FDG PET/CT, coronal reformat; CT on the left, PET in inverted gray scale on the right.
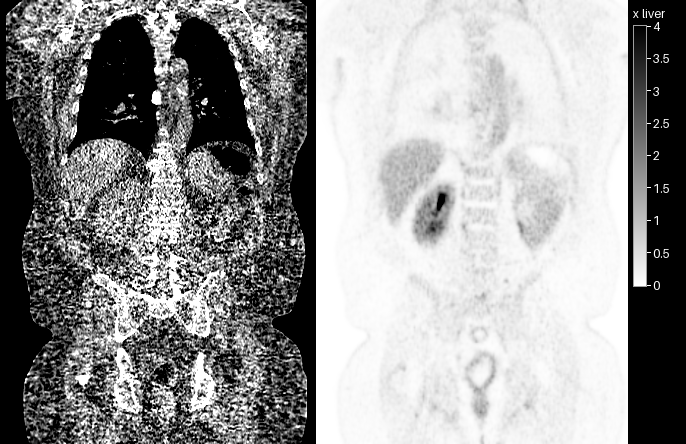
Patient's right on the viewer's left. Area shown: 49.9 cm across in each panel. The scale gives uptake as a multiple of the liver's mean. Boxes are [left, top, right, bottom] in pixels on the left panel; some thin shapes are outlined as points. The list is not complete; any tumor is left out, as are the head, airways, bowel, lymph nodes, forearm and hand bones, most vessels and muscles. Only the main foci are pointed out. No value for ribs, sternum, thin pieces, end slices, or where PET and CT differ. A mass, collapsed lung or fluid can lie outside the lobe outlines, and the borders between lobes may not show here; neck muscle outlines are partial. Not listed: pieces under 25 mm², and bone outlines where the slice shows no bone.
The plane lies in the back part of the trunk.
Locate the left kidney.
At [214, 226, 224, 241].
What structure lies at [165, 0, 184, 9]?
Left deep back muscles, mean uptake 0.5 times the liver's.
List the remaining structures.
Left psoas: [181, 207, 197, 250]; mean uptake 0.2 times the liver's
Spleen: [185, 152, 229, 198]; mean uptake 0.6 times the liver's
Right ilium: outline 94,274 107,275 124,292 126,314 134,332 119,343 115,340 117,314 115,300 103,286 94,282 92,277; mean uptake 0.4 times the liver's
Liver: [67, 141, 126, 220]; mean uptake on this slice 1.0 times the whole liver's mean
Right psoas: [127, 202, 147, 260]; mean uptake 0.2 times the liver's
Right deep back muscles: [137, 0, 156, 9]; mean uptake 0.4 times the liver's
Left hip bone: [191, 353, 213, 411]; mean uptake 0.3 times the liver's
Right upper lobe: [83, 19, 151, 93]; mean uptake 0.2 times the liver's
Left lower lobe: [185, 67, 254, 154]; mean uptake 0.2 times the liver's
Left ribs: [193, 9, 203, 14] and [174, 23, 179, 28] and [219, 28, 228, 36] and [229, 44, 235, 53] and [235, 62, 240, 69] and [240, 79, 245, 88] and [244, 97, 248, 107] and [247, 119, 252, 129] and [255, 144, 260, 154] and [257, 173, 262, 184] and [254, 202, 257, 210]
Vertebrae (parts of 13 levels): [155, 1, 164, 9] and outline 179,4 183,4 184,6 182,11 173,13 173,21 168,20 162,15 163,12 171,12 and [136, 6, 157, 21] and [149, 21, 173, 39] and [154, 41, 170, 55] and [155, 56, 168, 69] and [157, 70, 164, 75] and [157, 149, 173, 162] and [154, 166, 176, 181] and [152, 185, 178, 203] and [151, 207, 179, 226] and [149, 230, 176, 242] and [141, 254, 156, 266] and [169, 255, 185, 267] and [132, 271, 154, 288] and [169, 271, 189, 286]; mean uptake 0.5 times the liver's
Right scapula: outline 72,0 82,0 85,3 90,3 90,5 83,8 76,15 71,36 68,40 63,41 60,37 62,29 65,26 68,28 72,24 75,14 76,7; mean uptake 0.3 times the liver's
Right lower lobe: [68, 73, 154, 160]; mean uptake 0.2 times the liver's
Aorta: [169, 60, 192, 150]; mean uptake 0.9 times the liver's
Right ribs: outline 131,7 135,7 134,12 130,12 126,15 118,15 111,21 107,22 107,19 114,13 120,12 121,10 130,9 and [91, 34, 98, 41] and [85, 50, 90, 58] and [80, 66, 86, 74] and [76, 84, 82, 93] and [73, 103, 78, 113] and [71, 126, 76, 137] and [62, 154, 66, 163] and [61, 179, 65, 185] and [65, 202, 67, 207]
Right gluteus medius: [75, 284, 112, 361]; mean uptake 0.2 times the liver's
Left scapula: outline 238,0 246,0 243,6 253,30 260,32 264,44 262,52 259,52 253,43 250,23 246,16 239,9 230,5 and [208, 0, 212, 2]; mean uptake 0.3 times the liver's
Sacrum: [126, 290, 195, 330]; mean uptake 0.4 times the liver's
Right hip bone: [113, 347, 139, 412]; mean uptake 0.3 times the liver's
Left gluteus maximus: [224, 312, 261, 443]; mean uptake 0.2 times the liver's
Right kidney: [94, 182, 139, 244]; mean uptake 1.8 times the liver's
Right gluteus maximus: [68, 393, 93, 443] and [70, 338, 81, 358]; mean uptake 0.2 times the liver's
Left upper lobe: [174, 19, 234, 74]; mean uptake 0.2 times the liver's
Left ilium: outline 214,271 223,271 224,274 215,281 207,295 206,311 209,332 206,336 196,335 190,332 196,308 196,292 207,275; mean uptake 0.4 times the liver's
Left gluteus medius: [209, 281, 237, 346]; mean uptake 0.2 times the liver's
Right femur: [76, 372, 88, 387]
Increased uptake in or close to the right kidney lies at [109, 220, 126, 235], [111, 202, 114, 207] and [112, 190, 132, 217]; highest among them: peak over 4 x liver, where the scale ends.